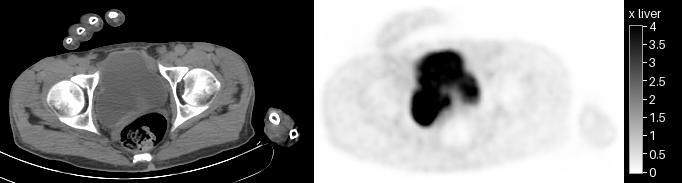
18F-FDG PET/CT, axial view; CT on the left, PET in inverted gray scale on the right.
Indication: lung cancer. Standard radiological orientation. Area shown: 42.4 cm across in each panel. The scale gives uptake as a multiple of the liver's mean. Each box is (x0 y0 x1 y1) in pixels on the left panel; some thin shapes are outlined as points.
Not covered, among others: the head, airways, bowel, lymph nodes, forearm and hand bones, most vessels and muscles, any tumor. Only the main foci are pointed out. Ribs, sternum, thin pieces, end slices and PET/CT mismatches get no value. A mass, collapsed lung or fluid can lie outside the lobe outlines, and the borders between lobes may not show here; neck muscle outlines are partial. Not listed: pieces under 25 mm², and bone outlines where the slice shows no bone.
The slice passes through the pelvis.
The urinary bladder is at (97 63 166 116), peak above 4 times the liver's mean, the top of the scale. Left external iliac or femoral artery at (175 44 186 55). Right external iliac or femoral artery: (68 56 78 64). The left external iliac or femoral vein is at (166 52 176 62). The right external iliac or femoral vein is at (78 58 88 68). The left gluteus maximus is at (160 107 244 158), mean uptake 0.3 times the liver's. Right gluteus maximus (22 130 125 164): mean uptake 0.3 times the liver's. The left gluteus medius is at (229 71 246 109). The right gluteus medius is at (11 89 38 130), mean uptake 0.3 times the liver's. Left gluteus minimus at (216 64 233 106). The right gluteus minimus is at outline 33,98 36,99 43,110 57,121 56,123 46,121 32,112 29,105. Left iliopsoas (179 48 206 66): mean uptake 0.3 times the liver's. The right iliopsoas is at (42 59 73 75), mean uptake 0.4 times the liver's. The left hip bone around the acetabulum is at outline 159,65 168,68 187,68 186,74 176,84 178,94 207,107 174,129 177,104 171,85 161,73, mean uptake 0.6 times the liver's. The right hip bone around the acetabulum is at (60 72 98 132), mean uptake 0.6 times the liver's. Coccyx or lowest sacrum: (133 154 151 161). Left femur, (183 68 219 106), mean uptake 0.2 times the liver's. Right femur, (47 80 83 116), mean uptake 0.4 times the liver's.
Increased uptake in or close to the urinary bladder lies at (96 49 165 126); peak above 4 times the liver's mean, the top of the scale.